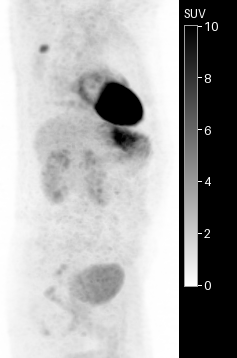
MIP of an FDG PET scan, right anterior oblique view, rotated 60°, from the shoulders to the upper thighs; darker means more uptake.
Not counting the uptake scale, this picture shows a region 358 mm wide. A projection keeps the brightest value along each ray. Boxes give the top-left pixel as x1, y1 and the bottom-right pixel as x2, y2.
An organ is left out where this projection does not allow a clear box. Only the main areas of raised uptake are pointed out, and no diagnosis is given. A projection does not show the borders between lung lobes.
| Structure | Location | Uptake |
|---|---|---|
| heart | x1=69 y1=68 x2=146 y2=129 | peak above SUV 10, the top of the scale |
| stomach | x1=87 y1=119 x2=151 y2=175 | peak above SUV 10, the top of the scale |
| left kidney | x1=72 y1=138 x2=107 y2=208 | peak SUV 4.5 in this picture |
| right kidney | x1=35 y1=147 x2=77 y2=208 | peak SUV 4.9 in this picture |
| urinary bladder | x1=68 y1=266 x2=124 y2=309 | peak SUV 5.0 in this picture |
A focus of increased uptake lies in the right lung field, in or next to the right upper lobe, at x1=37 y1=43 x2=50 y2=54; peak SUV 6.3 in this picture.